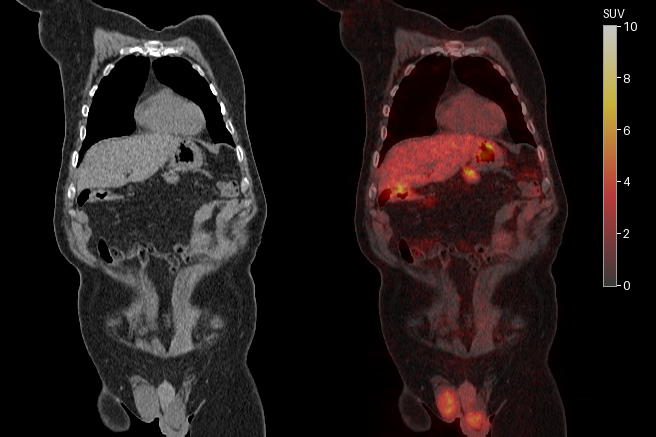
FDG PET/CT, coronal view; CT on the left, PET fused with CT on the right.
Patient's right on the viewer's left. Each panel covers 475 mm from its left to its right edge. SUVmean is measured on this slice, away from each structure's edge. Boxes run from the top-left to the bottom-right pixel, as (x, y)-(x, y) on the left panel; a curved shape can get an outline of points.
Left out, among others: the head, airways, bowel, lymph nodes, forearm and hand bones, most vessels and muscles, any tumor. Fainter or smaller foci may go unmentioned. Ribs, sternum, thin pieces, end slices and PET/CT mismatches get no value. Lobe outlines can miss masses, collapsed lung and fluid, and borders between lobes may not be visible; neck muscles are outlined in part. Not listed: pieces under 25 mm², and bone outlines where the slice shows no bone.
The plane lies in the front part of the trunk.
The liver is at (76, 133)-(183, 192), SUVmean 3.0 away from the focus. Right lower lobe at (79, 146)-(85, 153). The right middle lobe is at (82, 90)-(139, 147), SUVmean 0.4, well below the liver. Left upper lobe outline (164, 56) (166, 58) (186, 60) (208, 84) (219, 105) (221, 119) (231, 137) (231, 143) (223, 140) (213, 142) (201, 105) (192, 98) (178, 93) (167, 83) (160, 82) (152, 62): SUVmean 0.5, well below the liver. Right upper lobe (93, 56)-(148, 102): SUVmean 0.4, well below the liver. Stomach (164, 139)-(201, 181): SUVmean 3.1; within 1 cm of its outline or inside it: peak SUV 7.2 in this picture. Myocardium, (173, 101)-(205, 134), SUVmean 1.8, below the liver. Left ventricle, (181, 107)-(200, 130), SUVmean 1.6, below the liver. Right ventricle, (138, 86)-(184, 134), SUVmean 1.5, below the liver. Sternum at (144, 41)-(162, 55). The right ribs are at (103, 66)-(111, 74) and (89, 86)-(95, 95) and (81, 105)-(87, 115) and (79, 126)-(85, 140) and (72, 152)-(76, 166) and (68, 182)-(73, 196). Left ribs: (193, 66)-(203, 74) and (210, 84)-(216, 95) and (220, 103)-(224, 113) and (226, 122)-(233, 132) and (236, 146)-(242, 160).
A focus of increased uptake lies at the edge of the liver, at (91, 182)-(103, 192); peak SUV 6.8 in this picture. Focal uptake in the region below the hip bones, near the midline, at (167, 414)-(178, 423): peak SUV 4.9 in this picture.
Further areas of uptake in the abdomen or pelvis: (144, 392)-(150, 404) and (144, 407)-(151, 412); brightest of these: peak SUV 5.6 in this picture.